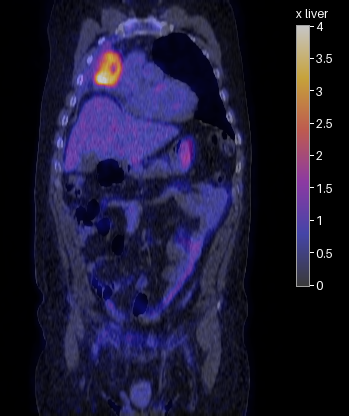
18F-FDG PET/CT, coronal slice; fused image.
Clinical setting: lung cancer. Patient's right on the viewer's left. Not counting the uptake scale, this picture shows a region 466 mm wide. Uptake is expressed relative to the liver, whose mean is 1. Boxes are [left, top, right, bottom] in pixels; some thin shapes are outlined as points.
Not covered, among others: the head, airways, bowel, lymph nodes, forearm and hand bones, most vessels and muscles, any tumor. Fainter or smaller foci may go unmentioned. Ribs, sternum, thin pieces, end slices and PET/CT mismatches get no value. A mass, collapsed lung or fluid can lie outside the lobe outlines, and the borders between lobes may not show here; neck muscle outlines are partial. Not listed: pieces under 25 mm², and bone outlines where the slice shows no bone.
The plane lies in the front part of the trunk.
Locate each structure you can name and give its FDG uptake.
[{"structure": "gallbladder", "location": "[81, 166, 93, 171]"}, {"structure": "liver", "location": "[65, 97, 177, 171]", "uptake": "here 0.9 times the whole liver's mean"}, {"structure": "lower lobe of the left lung", "location": "outline 216,100 220,100 223,106 226,121 233,131 233,137 219,124 212,124 211,121 202,121 196,115 196,113 201,113 202,109 209,109", "uptake": "about 0.1 x liver"}, {"structure": "upper lobe of the left lung", "location": "[154, 34, 220, 108]", "uptake": "about 0.2 x liver"}, {"structure": "pancreas", "location": "[141, 160, 172, 177]", "uptake": "about 0.5 x liver"}, {"structure": "stomach with its contents", "location": "[169, 141, 190, 174] and [128, 166, 144, 177]", "uptake": "about 1.0 x liver"}, {"structure": "heart muscle", "location": "[149, 81, 196, 121]", "uptake": "about 0.9 x liver"}, {"structure": "right atrium", "location": "[115, 84, 136, 112]", "uptake": "about 0.7 x liver"}, {"structure": "left ventricle", "location": "[158, 84, 190, 118] and [150, 91, 154, 96]", "uptake": "about 0.8 x liver"}, {"structure": "right ventricle", "location": "[132, 100, 160, 121]", "uptake": "about 0.7 x liver"}, {"structure": "aorta", "location": "[121, 53, 146, 93]", "uptake": "about 0.8 x liver"}, {"structure": "left femoral artery", "location": "[185, 347, 189, 359]"}, {"structure": "right femoral artery", "location": "[94, 344, 96, 352]"}, {"structure": "pulmonary trunk", "location": "[144, 66, 161, 83]", "uptake": "about 0.8 x liver"}, {"structure": "left iliopsoas muscle", "location": "[198, 313, 215, 349]"}, {"structure": "sternum", "location": "[121, 19, 162, 37]"}, {"structure": "right ribs", "location": "[99, 38, 103, 43] and [87, 56, 91, 62] and [77, 75, 82, 83] and [70, 97, 74, 105] and [62, 116, 66, 124] and [57, 141, 62, 146] and [55, 163, 60, 171]"}, {"structure": "left ribs", "location": "[191, 34, 194, 40] and [202, 50, 208, 58] and [213, 69, 218, 77] and [220, 91, 224, 99] and [226, 113, 231, 121] and [235, 134, 240, 143] and [236, 163, 240, 171]"}]
An area of increased uptake lies in the chest, right of the midline, next to the aorta, covering [92, 50, 121, 87]; peak above the display maximum of 4 x liver.